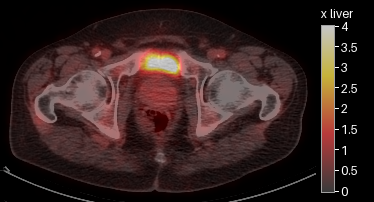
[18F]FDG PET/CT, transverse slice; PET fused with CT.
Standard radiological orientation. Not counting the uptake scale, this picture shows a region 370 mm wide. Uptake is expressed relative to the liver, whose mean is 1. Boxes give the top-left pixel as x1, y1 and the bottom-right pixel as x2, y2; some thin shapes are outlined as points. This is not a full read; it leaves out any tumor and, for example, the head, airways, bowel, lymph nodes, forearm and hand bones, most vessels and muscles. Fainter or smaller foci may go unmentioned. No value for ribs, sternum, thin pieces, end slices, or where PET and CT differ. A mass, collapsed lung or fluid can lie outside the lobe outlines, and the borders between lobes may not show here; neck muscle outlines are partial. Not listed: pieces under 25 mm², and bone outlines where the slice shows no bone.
The slice passes through the pelvis.
On this slice:
- Urinary bladder: x1=139 y1=52 x2=179 y2=83; peak over 4 x liver, where the scale ends
- Left femoral artery: x1=217 y1=49 x2=225 y2=57
- Right femoral artery: x1=92 y1=48 x2=100 y2=56
- Left femoral vein: x1=207 y1=49 x2=216 y2=59
- Right femoral vein: x1=101 y1=49 x2=110 y2=59
- Left gluteus maximus: x1=177 y1=124 x2=264 y2=173; mean uptake 0.3 times the liver's
- Right gluteus maximus: x1=38 y1=124 x2=137 y2=171; mean uptake 0.3 times the liver's
- Left iliopsoas: x1=227 y1=52 x2=255 y2=78; mean uptake 0.3 times the liver's
- Right iliopsoas: x1=66 y1=54 x2=90 y2=66; mean uptake 0.4 times the liver's
- Left acetabulum, superior pubic ramus and ischium: outline 183,53 217,69 212,78 205,79 202,96 206,102 212,102 231,113 201,136 196,134 196,84 192,78 181,74 180,61; mean uptake 0.5 times the liver's
- Right acetabulum, superior pubic ramus and ischium: outline 138,52 147,54 138,69 133,74 126,75 118,84 115,116 119,136 113,138 101,132 82,114 104,102 108,103 111,99 111,83 98,69 125,60; mean uptake 0.6 times the liver's
- Coccyx or lowest sacrum: x1=155 y1=153 x2=164 y2=162
- Left femur: x1=208 y1=70 x2=279 y2=119; mean uptake 0.1 times the liver's
- Right femur: x1=35 y1=70 x2=106 y2=122; mean uptake 0.3 times the liver's